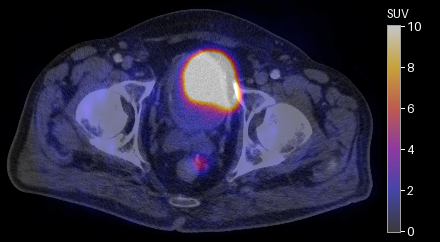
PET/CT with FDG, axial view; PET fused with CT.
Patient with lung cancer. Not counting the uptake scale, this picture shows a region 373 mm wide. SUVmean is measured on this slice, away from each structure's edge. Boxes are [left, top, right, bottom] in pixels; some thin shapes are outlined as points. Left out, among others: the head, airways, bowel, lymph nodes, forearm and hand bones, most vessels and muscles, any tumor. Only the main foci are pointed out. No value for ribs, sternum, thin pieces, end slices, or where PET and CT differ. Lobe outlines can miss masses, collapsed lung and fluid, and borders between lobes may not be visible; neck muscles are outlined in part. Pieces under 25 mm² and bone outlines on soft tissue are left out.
Pelvis.
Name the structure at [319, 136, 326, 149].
Left gluteus minimus.
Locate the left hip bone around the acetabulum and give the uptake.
Outline 235,82 241,89 260,90 271,96 269,108 265,106 252,118 252,129 255,138 259,140 257,129 264,145 281,153 283,160 244,172 232,180 228,176 238,165 244,141 244,110 233,88; SUVmean about 1.2.
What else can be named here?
Coccyx or lowest sacrum: [170, 196, 198, 206]
Left gluteus maximus: [210, 173, 354, 218]; SUVmean about 0.7
Right hip bone around the acetabulum: [93, 79, 155, 168]; SUVmean about 0.9
Right gluteus minimus: outline 58,104 67,131 83,148 67,148 53,135 51,125; SUVmean about 1.0
Left iliopsoas: [272, 76, 311, 98]; SUVmean about 0.7
Right gluteus maximus: outline 31,150 64,169 104,173 135,184 157,199 160,211 147,214 95,192 31,183 22,175 22,166; SUVmean about 0.6
Right external iliac or femoral artery: [113, 53, 121, 61]
Right iliopsoas: [82, 56, 118, 81]; SUVmean about 0.9
Right femur: [75, 88, 126, 138]; SUVmean about 1.2
Left external iliac or femoral vein: [255, 72, 267, 84]
Right gluteus medius: [33, 99, 60, 158]; SUVmean about 1.0
Left femur: [257, 103, 312, 156] and [326, 160, 336, 171]; SUVmean about 0.8
Urinary bladder: [166, 51, 228, 131]; peak over SUV 10, where the scale ends
Left external iliac or femoral artery: [270, 69, 280, 78]
Right external iliac or femoral vein: [122, 56, 132, 69]
On PET there is increased uptake at [180, 48, 242, 114], in or next to the urinary bladder (peak over SUV 10, where the scale ends).
There is also increased uptake at [195, 158, 204, 168] (peak SUV 5.4 in this picture), outside the named organs.